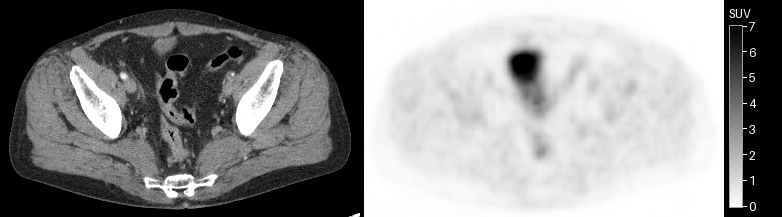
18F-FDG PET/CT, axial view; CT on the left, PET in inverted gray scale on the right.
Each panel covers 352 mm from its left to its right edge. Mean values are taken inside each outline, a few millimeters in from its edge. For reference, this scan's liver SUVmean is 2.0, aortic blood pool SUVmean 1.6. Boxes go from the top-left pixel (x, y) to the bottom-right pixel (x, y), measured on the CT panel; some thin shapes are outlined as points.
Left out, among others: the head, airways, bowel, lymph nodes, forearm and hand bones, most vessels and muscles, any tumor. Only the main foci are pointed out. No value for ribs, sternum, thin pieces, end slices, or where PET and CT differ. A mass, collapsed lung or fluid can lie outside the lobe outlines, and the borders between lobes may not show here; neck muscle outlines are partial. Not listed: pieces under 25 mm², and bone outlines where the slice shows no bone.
The slice passes through the pelvis.
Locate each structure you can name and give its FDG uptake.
Outlined structures:
Left iliac artery: (227, 72) to (234, 78)
Right iliac artery: (119, 72) to (126, 78)
Left iliac vein: (223, 78) to (231, 95)
Right iliac vein: (124, 78) to (135, 92)
Left gluteus maximus: outline (321, 132) (325, 132) (329, 144) (328, 152) (322, 158) (275, 167) (228, 191) (216, 188) (216, 181) (221, 176) (258, 153) (285, 147); mean SUV 0.7
Right gluteus maximus: outline (32, 133) (64, 147) (120, 162) (142, 181) (145, 189) (142, 194) (133, 194) (103, 178) (42, 166) (33, 157); mean SUV 0.7
Left gluteus medius: (256, 62) to (325, 147); mean SUV 0.9
Right gluteus medius: (29, 72) to (74, 143); mean SUV 0.9
Left gluteus minimus: outline (292, 62) (300, 65) (294, 100) (279, 120) (271, 126) (264, 126) (280, 98) (286, 67); mean SUV 0.8
Right gluteus minimus: outline (56, 65) (65, 68) (78, 111) (97, 128) (98, 134) (79, 129) (61, 111) (53, 87) (53, 68); mean SUV 0.8
Left iliopsoas muscle: (232, 44) to (277, 97); mean SUV 0.8
Right iliopsoas muscle: outline (73, 52) (83, 52) (111, 70) (122, 84) (122, 97) (118, 100) (110, 97) (72, 60) (70, 55); mean SUV 0.8
Left iliac bone: (236, 59) to (282, 134); mean SUV 1.1
Right iliac bone: (70, 65) to (120, 137); mean SUV 1.2
Sacrum: (144, 175) to (215, 197); mean SUV 0.7
There is also increased uptake at (145, 51) to (175, 90) (peak above the display maximum of SUV 7).